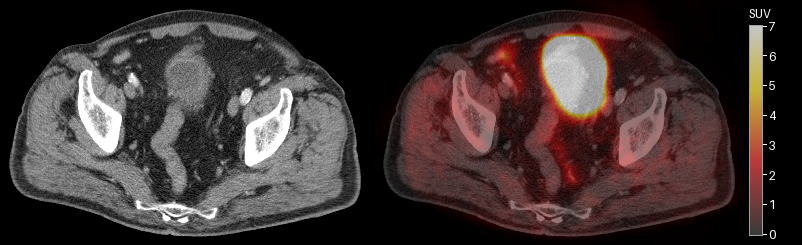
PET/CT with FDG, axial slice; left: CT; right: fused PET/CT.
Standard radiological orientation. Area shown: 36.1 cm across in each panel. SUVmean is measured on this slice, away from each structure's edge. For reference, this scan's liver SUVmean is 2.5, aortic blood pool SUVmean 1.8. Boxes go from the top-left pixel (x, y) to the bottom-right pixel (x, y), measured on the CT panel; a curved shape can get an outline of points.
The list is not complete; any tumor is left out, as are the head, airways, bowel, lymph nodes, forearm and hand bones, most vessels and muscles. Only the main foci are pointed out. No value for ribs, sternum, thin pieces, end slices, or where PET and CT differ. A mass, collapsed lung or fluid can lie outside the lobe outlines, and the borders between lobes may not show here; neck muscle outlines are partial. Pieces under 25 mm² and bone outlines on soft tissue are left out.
Pelvic level.
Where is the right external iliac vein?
At (124, 83) to (136, 97).
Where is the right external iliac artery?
At (128, 74) to (137, 85).
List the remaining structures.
Right gluteus maximus: outline (32, 147) (55, 163) (74, 167) (114, 184) (128, 198) (133, 211) (118, 213) (99, 200) (38, 185) (24, 166); SUVmean 0.6
Sacrum: (137, 200) to (216, 222); SUVmean 0.7
Left gluteus minimus: outline (303, 98) (314, 104) (307, 136) (290, 156) (274, 162) (272, 158) (291, 136) (297, 123) (297, 104); SUVmean 0.6
Urinary bladder: (165, 53) to (209, 97); peak above SUV 7, the top of the scale
Left ilium: (245, 89) to (291, 165); SUVmean 0.9
Left iliopsoas: outline (291, 75) (301, 75) (307, 80) (307, 85) (299, 89) (281, 88) (279, 99) (267, 113) (246, 119) (246, 106) (255, 95); SUVmean 0.5
Left gluteus medius: (268, 107) to (342, 183); SUVmean 0.7
Left external iliac artery: (240, 87) to (253, 103)
Left gluteus maximus: (221, 177) to (337, 222); SUVmean 0.6
Right gluteus minimus: outline (61, 77) (71, 81) (74, 113) (93, 145) (78, 140) (60, 114) (55, 86); SUVmean 1.1
Right iliopsoas: outline (74, 58) (90, 61) (122, 90) (123, 103) (119, 109) (104, 103) (95, 93) (91, 75) (85, 69) (75, 68) (71, 63); SUVmean 1.0
Left external iliac vein: (228, 95) to (240, 114)
Right ilium: (78, 70) to (120, 151); SUVmean 1.1
Right gluteus medius: (29, 83) to (73, 160); SUVmean 1.0
On PET there is increased uptake at (168, 35) to (233, 117), in or next to the urinary bladder (peak above SUV 7, the top of the scale).